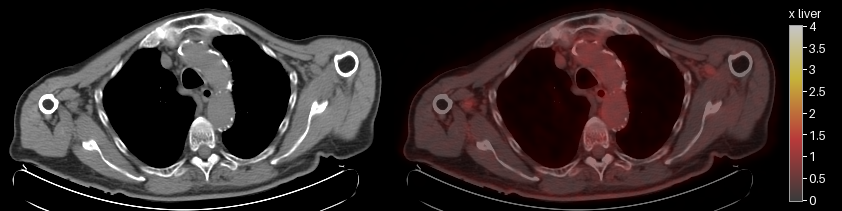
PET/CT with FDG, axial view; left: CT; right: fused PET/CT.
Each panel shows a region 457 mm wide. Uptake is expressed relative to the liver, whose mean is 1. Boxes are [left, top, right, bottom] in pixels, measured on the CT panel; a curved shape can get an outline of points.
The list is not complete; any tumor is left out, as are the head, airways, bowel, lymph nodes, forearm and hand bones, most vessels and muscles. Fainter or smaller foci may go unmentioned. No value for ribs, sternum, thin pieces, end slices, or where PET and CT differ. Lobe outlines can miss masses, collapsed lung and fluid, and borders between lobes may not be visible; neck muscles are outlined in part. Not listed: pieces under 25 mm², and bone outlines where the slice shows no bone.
Chest.
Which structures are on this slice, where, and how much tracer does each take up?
| Structure | Location | Uptake |
|---|---|---|
| left lower lobe | [222, 96, 287, 158] | mean uptake 0.2 times the liver's |
| right lower lobe | outline 192,119 185,132 182,150 173,162 168,166 154,167 143,161 | mean uptake 0.3 times the liver's |
| left upper lobe | [213, 35, 289, 102] | mean uptake 0.2 times the liver's |
| right upper lobe | [103, 49, 194, 159] | mean uptake 0.2 times the liver's |
| aorta | [185, 45, 235, 129] | mean uptake 0.7 times the liver's |
| left deep back muscles | [211, 165, 234, 181] | mean uptake 0.4 times the liver's |
| right deep back muscles | [180, 166, 202, 182] | mean uptake 0.4 times the liver's |
| left clavicle | [207, 24, 213, 30] | - |
| right clavicle | [166, 34, 175, 42] | - |
| left humerus | [334, 51, 358, 76] | mean uptake 0.2 times the liver's |
| right humerus | [39, 94, 57, 113] | mean uptake 0.1 times the liver's |
| left scapula | outline 315,101 320,104 326,101 322,111 312,116 306,133 294,149 272,162 273,159 290,149 300,138 307,127 310,111 | - |
| right scapula | outline 91,139 95,142 106,160 136,177 143,177 143,179 140,180 128,176 108,164 95,149 85,148 83,143 | - |
| sternum | [163, 14, 215, 35] | - |
| vertebrae (parts of three levels) | [194, 117, 209, 126] and [189, 125, 214, 150] and [208, 154, 216, 160] and [193, 157, 200, 161] and [192, 159, 217, 178] and [221, 161, 236, 169] and [175, 168, 184, 175] | mean uptake 0.7 times the liver's |
| right ribs | [111, 63, 120, 76] and [95, 90, 101, 102] and [100, 111, 107, 125] and [115, 138, 126, 153] and outline 180,162 182,163 168,176 151,173 143,169 149,167 160,170 174,166 | - |
| left ribs | [231, 25, 243, 33] and [263, 46, 274, 56] and [290, 73, 296, 83] and [289, 94, 295, 107] and [279, 119, 287, 133] and outline 269,148 272,148 272,151 268,155 255,162 245,164 234,162 219,151 220,149 226,154 243,160 252,159 | - |